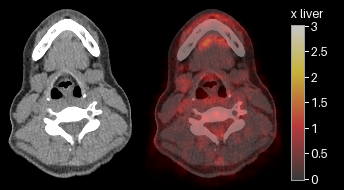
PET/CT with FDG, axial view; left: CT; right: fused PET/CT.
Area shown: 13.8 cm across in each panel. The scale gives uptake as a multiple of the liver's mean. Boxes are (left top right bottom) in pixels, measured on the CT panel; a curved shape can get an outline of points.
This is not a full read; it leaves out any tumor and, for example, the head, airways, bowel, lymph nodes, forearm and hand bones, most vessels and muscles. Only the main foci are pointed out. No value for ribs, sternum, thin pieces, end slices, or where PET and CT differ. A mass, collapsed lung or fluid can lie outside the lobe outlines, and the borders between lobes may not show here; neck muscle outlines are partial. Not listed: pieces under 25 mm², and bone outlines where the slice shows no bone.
Level of the middle cervical spine.
The cervical vertebra is at outline 94,101 94,109 100,110 99,114 92,115 92,110 87,109 88,117 57,124 73,138 73,145 63,135 46,131 44,118 52,121 57,118 49,109 52,112 60,112 67,107 86,109 and (78 119 99 140), about 0.8 x liver.